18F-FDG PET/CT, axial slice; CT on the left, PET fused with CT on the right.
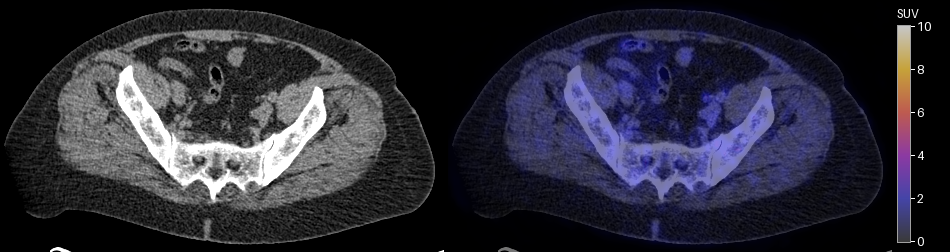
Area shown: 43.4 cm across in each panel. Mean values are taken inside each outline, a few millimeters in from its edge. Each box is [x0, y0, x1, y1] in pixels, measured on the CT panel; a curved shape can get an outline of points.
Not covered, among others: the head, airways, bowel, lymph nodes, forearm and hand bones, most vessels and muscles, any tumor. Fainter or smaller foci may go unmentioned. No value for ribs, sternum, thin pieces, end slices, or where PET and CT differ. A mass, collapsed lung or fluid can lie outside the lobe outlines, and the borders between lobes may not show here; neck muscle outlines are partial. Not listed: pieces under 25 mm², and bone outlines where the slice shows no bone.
Pelvis.
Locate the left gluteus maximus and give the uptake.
At [257, 163, 362, 205]; SUVmean 0.8.
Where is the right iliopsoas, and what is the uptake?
At [112, 54, 168, 107]; SUVmean 1.1.
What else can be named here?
Right gluteus maximus: [60, 134, 177, 199]; SUVmean 0.7
Left iliopsoas: [275, 73, 342, 122]; SUVmean 0.9
Sacrum: [169, 137, 273, 199]; SUVmean 1.4
Right gluteus medius: [61, 76, 143, 152]; SUVmean 0.9
Right ilium: [117, 66, 171, 168]; SUVmean 1.5
Left iliac artery: [268, 91, 276, 101]
Left deep back muscles: [223, 186, 242, 205]; SUVmean 0.6
Right iliac artery: [171, 80, 183, 90]
Right gluteus minimus: outline 101,68 108,68 113,74 114,92 130,120 130,127 121,124 107,105 97,78; SUVmean 0.9
Left gluteus medius: [295, 96, 380, 168]; SUVmean 0.9
Left ilium: outline 315,88 322,91 325,111 322,125 303,143 279,175 267,184 261,184 264,157 274,145 275,136 298,118; SUVmean 1.6
Left iliac vein: [258, 102, 273, 118]
Left gluteus minimus: [321, 93, 351, 135]; SUVmean 1.0
Right deep back muscles: [186, 183, 207, 202]; SUVmean 0.7
Right iliac vein: [172, 91, 185, 105]